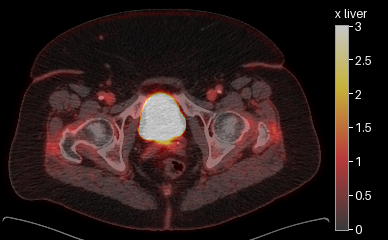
18F-FDG PET/CT, transverse slice; fused image.
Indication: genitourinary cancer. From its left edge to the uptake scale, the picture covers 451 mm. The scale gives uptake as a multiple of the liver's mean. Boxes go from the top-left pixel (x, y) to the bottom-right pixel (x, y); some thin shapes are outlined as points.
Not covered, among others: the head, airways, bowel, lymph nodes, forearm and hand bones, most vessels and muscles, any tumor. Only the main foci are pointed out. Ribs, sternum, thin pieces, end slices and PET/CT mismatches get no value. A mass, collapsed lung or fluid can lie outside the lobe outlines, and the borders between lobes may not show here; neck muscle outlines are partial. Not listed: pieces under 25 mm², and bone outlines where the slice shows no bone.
Pelvis.
[{"structure": "urinary bladder", "location": "(144, 100) to (182, 139)", "uptake": "peak above 3 times the liver's mean, the top of the scale"}, {"structure": "left femoral artery", "location": "(216, 85) to (222, 92)"}, {"structure": "right femoral artery", "location": "(98, 92) to (104, 99)"}, {"structure": "left femoral vein", "location": "(207, 89) to (216, 100)"}, {"structure": "right femoral vein", "location": "(105, 93) to (115, 103)"}, {"structure": "left gluteus maximus", "location": "outline (276, 145) (282, 150) (282, 160) (277, 169) (213, 201) (191, 209) (183, 207) (186, 193) (208, 176) (258, 156)", "uptake": "mean uptake 0.2 times the liver's"}, {"structure": "right gluteus maximus", "location": "outline (51, 161) (99, 171) (123, 180) (147, 194) (151, 198) (152, 205) (148, 208) (139, 208) (112, 196) (59, 179) (49, 170)", "uptake": "mean uptake 0.2 times the liver's"}, {"structure": "left iliopsoas", "location": "(222, 92) to (244, 111)", "uptake": "mean uptake 0.2 times the liver's"}, {"structure": "right iliopsoas", "location": "(80, 101) to (99, 115)", "uptake": "mean uptake 0.2 times the liver's"}, {"structure": "left acetabulum, superior pubic ramus and ischium", "location": "outline (180, 93) (197, 106) (215, 113) (207, 128) (211, 135) (214, 134) (221, 140) (233, 142) (231, 144) (233, 147) (212, 167) (207, 167) (209, 148) (202, 119) (196, 114) (187, 115) (183, 111) (172, 96)", "uptake": "mean uptake 0.3 times the liver's"}, {"structure": "right acetabulum, superior pubic ramus and ischium", "location": "outline (140, 94) (148, 95) (150, 98) (137, 117) (129, 115) (124, 121) (123, 141) (120, 149) (124, 169) (118, 170) (108, 164) (97, 151) (119, 135) (113, 118) (124, 112)", "uptake": "mean uptake 0.4 times the liver's"}, {"structure": "left femur", "location": "(212, 111) to (251, 143) and (255, 122) to (269, 147)", "uptake": "mean uptake 0.2 times the liver's"}, {"structure": "right femur", "location": "(59, 117) to (114, 162)", "uptake": "mean uptake 0.2 times the liver's"}]